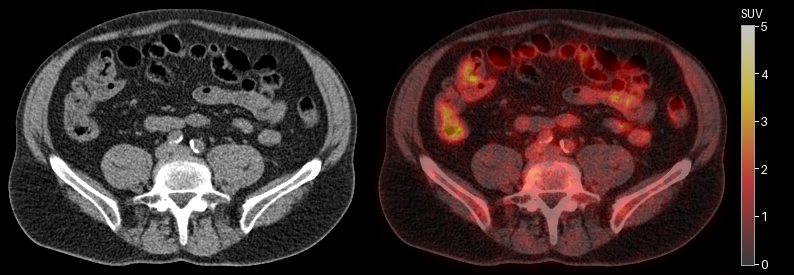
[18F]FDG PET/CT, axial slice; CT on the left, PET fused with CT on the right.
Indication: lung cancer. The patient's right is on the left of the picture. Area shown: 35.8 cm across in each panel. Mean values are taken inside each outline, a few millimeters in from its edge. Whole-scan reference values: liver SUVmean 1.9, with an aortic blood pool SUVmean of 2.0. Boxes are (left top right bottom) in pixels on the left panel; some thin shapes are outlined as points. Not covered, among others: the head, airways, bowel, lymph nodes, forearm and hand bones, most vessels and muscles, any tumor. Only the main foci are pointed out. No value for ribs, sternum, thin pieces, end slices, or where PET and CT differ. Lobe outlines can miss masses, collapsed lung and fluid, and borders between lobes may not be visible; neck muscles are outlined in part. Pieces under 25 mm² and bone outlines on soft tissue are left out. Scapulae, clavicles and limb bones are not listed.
Level of the iliac crests.
Left iliac artery: (190 138 205 153). Right iliac artery at (167 131 182 145). Left iliac vein: (172 145 191 156). Right iliac vein at (155 143 171 159). The left deep back muscles are at (193 219 238 251), SUVmean 0.5. Right deep back muscles, (122 215 175 251), SUVmean 0.6. The left gluteus medius is at (260 186 313 226), SUVmean 0.6. Right gluteus medius, outline 60,186 67,186 68,190 76,190 81,198 88,198 92,206 96,207 96,214 100,215 100,218 93,222 88,214 81,214 76,206 72,206 71,201 64,201, SUVmean 0.4. Left psoas, (210 144 259 185), SUVmean 0.8. The right psoas is at (101 144 150 189), SUVmean 0.7. Right iliacus at (81 173 100 189). Left hip bone, outline 315,157 320,160 319,173 267,205 244,233 239,220 246,200 286,182, SUVmean 1.2. Right hip bone, outline 52,154 60,157 87,185 115,203 120,217 117,230 110,227 106,217 89,199 53,170 50,165, SUVmean 1.3. The vertebra is at outline 175,162 205,166 211,187 228,195 229,199 219,201 214,207 207,205 203,210 192,209 186,222 185,244 179,241 178,222 171,208 158,210 133,201 138,195 152,190 159,169, SUVmean 1.5.